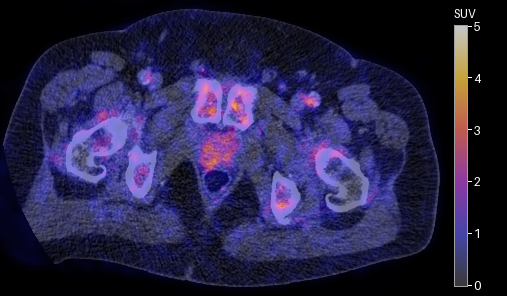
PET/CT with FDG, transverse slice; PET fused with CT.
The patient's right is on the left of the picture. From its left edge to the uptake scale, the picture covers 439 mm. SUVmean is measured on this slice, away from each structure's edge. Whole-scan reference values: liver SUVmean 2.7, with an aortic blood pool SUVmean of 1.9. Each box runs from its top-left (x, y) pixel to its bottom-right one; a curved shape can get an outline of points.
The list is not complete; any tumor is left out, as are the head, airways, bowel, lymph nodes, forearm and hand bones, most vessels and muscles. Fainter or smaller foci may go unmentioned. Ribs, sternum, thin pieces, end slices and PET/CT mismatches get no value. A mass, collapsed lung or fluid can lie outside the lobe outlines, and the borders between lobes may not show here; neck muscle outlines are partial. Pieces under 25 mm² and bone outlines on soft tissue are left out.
Pelvis.
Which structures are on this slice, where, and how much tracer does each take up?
On this slice:
Left femoral artery: (308, 92) to (320, 105)
Right femoral artery: (138, 71) to (150, 84)
Left femoral vein: (291, 94) to (305, 108)
Right femoral vein: (151, 74) to (162, 87)
Left gluteus maximus: (226, 200) to (393, 259); mean SUV 0.6
Right gluteus maximus: (32, 182) to (179, 242); mean SUV 0.5
Left iliopsoas muscle: (320, 111) to (350, 147); mean SUV 0.8
Right iliopsoas muscle: (95, 83) to (131, 108); mean SUV 0.7
Left pubis: (223, 83) to (256, 130); mean SUV 1.9
Left ischium: (271, 171) to (299, 224); mean SUV 1.6
Right pubis: (191, 79) to (222, 124); mean SUV 2.0
Right ischium: (126, 149) to (156, 198); mean SUV 1.3
Left femur: (314, 147) to (368, 211); mean SUV 0.7
Right femur: (66, 114) to (127, 181); mean SUV 0.9